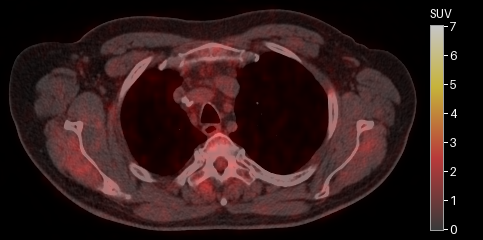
FDG PET/CT, axial slice; fused image.
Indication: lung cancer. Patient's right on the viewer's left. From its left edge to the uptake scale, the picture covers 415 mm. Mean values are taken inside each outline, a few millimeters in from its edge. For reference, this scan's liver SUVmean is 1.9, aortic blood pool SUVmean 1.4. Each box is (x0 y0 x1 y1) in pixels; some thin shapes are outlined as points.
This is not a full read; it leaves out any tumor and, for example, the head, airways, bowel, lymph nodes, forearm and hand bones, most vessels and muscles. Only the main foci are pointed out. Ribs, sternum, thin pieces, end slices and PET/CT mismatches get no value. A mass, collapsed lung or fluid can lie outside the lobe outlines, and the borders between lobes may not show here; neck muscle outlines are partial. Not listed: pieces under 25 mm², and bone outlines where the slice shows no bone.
Thoracic level.
On this slice:
- Left upper lobe: (231 53 327 173); SUVmean 0.4, well below the liver
- Right upper lobe: (122 71 204 173); SUVmean 0.5, well below the liver
- Left deep back muscles: (227 179 258 203); SUVmean 0.9
- Right deep back muscles: (182 181 217 204); SUVmean 1.3
- Left scapula: outline 359,120 371,121 373,125 360,133 354,154 330,178 328,193 316,197 327,177 355,148 356,124
- Right scapula: outline 67,120 82,123 81,141 85,152 128,197 102,190 102,177 82,153 78,136 65,128; SUVmean 1.1
- Sternum: (178 42 243 65)
- Vertebrae (parts of two levels): (201 133 238 158) and (219 157 254 184) and (188 159 217 184) and (221 197 226 204); SUVmean 1.8
- Right ribs: outline 148,57 150,59 146,66 140,75 133,80 123,98 119,101 125,79 139,62 and (177 151 203 183) and (130 164 155 181)
- Left ribs: (267 44 301 63) and (328 94 337 138) and outline 239,149 262,169 279,176 300,173 310,167 314,170 298,183 287,186 271,183 257,177 238,160